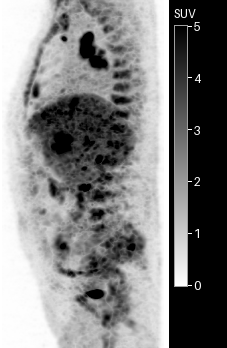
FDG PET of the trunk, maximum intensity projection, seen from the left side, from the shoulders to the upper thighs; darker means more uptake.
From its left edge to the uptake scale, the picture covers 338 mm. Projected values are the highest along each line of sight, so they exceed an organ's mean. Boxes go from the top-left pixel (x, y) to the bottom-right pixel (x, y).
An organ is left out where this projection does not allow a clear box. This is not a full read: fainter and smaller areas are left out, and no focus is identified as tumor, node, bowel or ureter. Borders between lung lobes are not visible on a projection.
Liver (22, 92) to (137, 194): projected value about SUV 3.8. The urinary bladder is at (73, 286) to (105, 300), peak above SUV 5, the top of the scale. Kidney region (71, 140) to (109, 197): peak above SUV 5, the top of the scale.
There is a focus of increased uptake at the level of the abdomen (peak above SUV 5, the top of the scale), at (51, 131) to (73, 154). Increased uptake at the level of the chest covers (79, 31) to (95, 59) (peak above SUV 5, the top of the scale). There is a focus of increased uptake at the level of the chest (peak above SUV 5, the top of the scale), at (87, 50) to (107, 69). A focus of increased uptake lies at the level of the abdomen, at (67, 98) to (80, 110); peak above SUV 5, the top of the scale. A focus of increased uptake lies at the level of the chest, at (60, 35) to (66, 41); peak above SUV 5, the top of the scale. There is a focus of increased uptake at the level of the abdomen (peak above SUV 5, the top of the scale), at (82, 135) to (89, 146).
Further areas of uptake project over the abdomen or pelvis at (49, 182) to (55, 195), (76, 193) to (83, 203), (59, 242) to (66, 249) and (83, 184) to (90, 192); brightest of these: peak above SUV 5, the top of the scale.